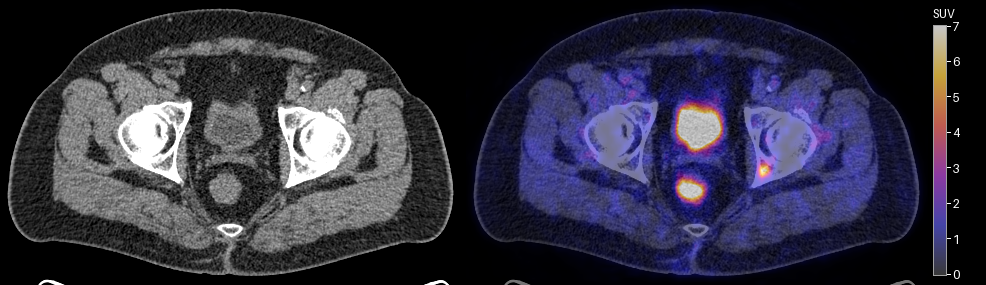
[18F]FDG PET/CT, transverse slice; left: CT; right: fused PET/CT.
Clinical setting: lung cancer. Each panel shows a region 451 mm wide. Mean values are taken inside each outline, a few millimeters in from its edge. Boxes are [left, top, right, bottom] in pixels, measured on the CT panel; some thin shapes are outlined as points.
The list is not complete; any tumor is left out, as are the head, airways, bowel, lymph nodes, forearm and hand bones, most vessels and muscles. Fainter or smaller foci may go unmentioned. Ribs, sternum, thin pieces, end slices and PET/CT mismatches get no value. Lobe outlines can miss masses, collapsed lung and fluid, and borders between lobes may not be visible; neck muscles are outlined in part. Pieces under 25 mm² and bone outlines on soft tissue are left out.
Pelvic level.
[{"structure": "urinary bladder", "location": "[205, 100, 261, 149]", "uptake": "peak over SUV 7, where the scale ends"}, {"structure": "left external iliac or femoral artery", "location": "[301, 79, 313, 91]"}, {"structure": "right external iliac or femoral artery", "location": "[153, 72, 167, 83]"}, {"structure": "left external iliac or femoral vein", "location": "[285, 84, 300, 100]"}, {"structure": "right external iliac or femoral vein", "location": "[165, 79, 180, 92]"}, {"structure": "left gluteus maximus", "location": "[254, 175, 406, 249]", "uptake": "SUVmean about 0.8"}, {"structure": "right gluteus maximus", "location": "[57, 169, 204, 246]", "uptake": "SUVmean about 0.9"}, {"structure": "left gluteus medius", "location": "[356, 121, 401, 180]", "uptake": "SUVmean about 1.1"}, {"structure": "right gluteus medius", "location": "[57, 103, 103, 171]", "uptake": "SUVmean about 1.1"}, {"structure": "left gluteus minimus", "location": "outline 367,112 374,116 369,148 354,168 344,171 345,164 358,145 362,118", "uptake": "SUVmean about 1.2"}, {"structure": "right gluteus minimus", "location": "outline 101,129 109,136 113,148 126,159 127,166 117,165 97,145 94,135", "uptake": "SUVmean about 1.1"}, {"structure": "left iliopsoas", "location": "[302, 78, 355, 109]", "uptake": "SUVmean about 1.1"}, {"structure": "right iliopsoas", "location": "[117, 72, 160, 102]", "uptake": "SUVmean about 1.0"}, {"structure": "left hip bone around the acetabulum", "location": "[278, 107, 338, 186]", "uptake": "SUVmean about 1.0 outside the focus"}, {"structure": "right hip bone around the acetabulum", "location": "[133, 101, 190, 183]", "uptake": "SUVmean about 1.0"}, {"structure": "sacrum", "location": "[218, 224, 241, 235]"}, {"structure": "left femur", "location": "[300, 116, 350, 162]", "uptake": "SUVmean about 0.8"}, {"structure": "right femur", "location": "[118, 109, 167, 157]", "uptake": "SUVmean about 0.7"}]
There is a focus of increased uptake in the left hip bone around the acetabulum (peak SUV 6.8 in this picture), at [293, 164, 303, 176].
There is increased uptake outside the named organs at [211, 179, 237, 200] (peak over SUV 7, where the scale ends).